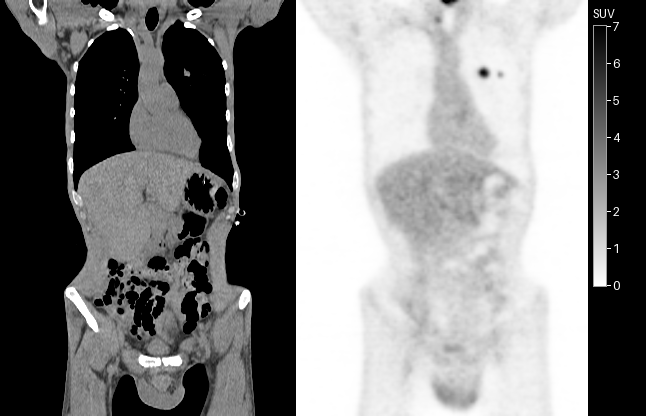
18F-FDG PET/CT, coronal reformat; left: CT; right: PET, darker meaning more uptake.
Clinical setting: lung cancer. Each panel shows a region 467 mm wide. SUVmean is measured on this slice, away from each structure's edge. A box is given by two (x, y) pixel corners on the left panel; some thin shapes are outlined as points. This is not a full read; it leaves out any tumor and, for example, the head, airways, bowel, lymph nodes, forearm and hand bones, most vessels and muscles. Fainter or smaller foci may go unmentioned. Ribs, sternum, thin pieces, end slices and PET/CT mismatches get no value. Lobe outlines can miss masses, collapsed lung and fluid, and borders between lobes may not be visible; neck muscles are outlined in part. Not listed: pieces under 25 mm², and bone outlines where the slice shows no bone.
The plane lies in the front part of the trunk.
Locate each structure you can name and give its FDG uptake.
Bladder, (148, 343)-(167, 353), SUV up to 2.7 here. Liver (77, 152)-(201, 258): mean SUV 2.4. Lower lobe of the left lung outline (201, 148) (205, 150) (206, 160) (211, 165) (229, 159) (232, 169) (230, 186) (224, 177) (201, 164) (201, 157) (199, 156) and (206, 118)-(226, 143): mean SUV 0.3, well below the liver. Lower lobe of the right lung, (73, 135)-(134, 186), mean SUV 0.4, well below the liver. Middle lobe of the right lung (74, 94)-(134, 141): mean SUV 0.4, well below the liver. Upper lobe of the left lung, (163, 21)-(229, 164), mean SUV 0.4, well below the liver. Upper lobe of the right lung (74, 28)-(137, 98): mean SUV 0.4, well below the liver. Stomach with its contents, (171, 171)-(215, 241), mean SUV 1.2, below the liver. Left lobe of the thyroid: (158, 0)-(166, 16). Right lobe of the thyroid: (138, 0)-(145, 16). Heart muscle, outline (168, 111) (179, 111) (186, 114) (195, 128) (198, 129) (201, 147) (197, 155) (183, 156) (174, 153) (160, 140) (157, 122), mean SUV 1.8, below the liver. Right atrium, (127, 99)-(151, 145), mean SUV 1.7, below the liver. The left ventricle is at (166, 118)-(198, 153) and (161, 114)-(164, 117), mean SUV 1.8, below the liver. The right ventricle is at outline (152, 118) (157, 120) (158, 138) (167, 148) (167, 151) (164, 149) (151, 149) (142, 145) (150, 134), mean SUV 1.8, below the liver. Aorta (138, 52)-(164, 113): mean SUV 1.9, below the liver. Left external iliac or femoral artery at (199, 330)-(210, 359). The right external iliac artery is at (117, 322)-(122, 331). Right femoral artery at (107, 365)-(110, 370). Left external iliac or femoral vein: (199, 341)-(203, 353). Right external iliac or femoral vein at (119, 330)-(123, 344). Pulmonary trunk (158, 81)-(178, 110): mean SUV 1.8, below the liver. Right gluteus minimus: (72, 304)-(80, 327). The left iliopsoas muscle is at (211, 304)-(235, 355), mean SUV 0.7. The right iliopsoas muscle is at (88, 307)-(117, 370), mean SUV 0.9. Left pubic bone near the pubic tubercle, (162, 356)-(181, 366), mean SUV 1.7. Left iliac bone (239, 289)-(249, 308): mean SUV 0.9. Right iliac bone, outline (67, 287) (75, 289) (94, 320) (96, 331) (91, 329) (76, 304) (67, 297) (65, 293), mean SUV 1.0. The right pubic bone near the pubic tubercle is at (138, 354)-(160, 366), mean SUV 1.6. Left clavicle, (187, 9)-(200, 20), mean SUV 0.7. The right clavicle is at (99, 9)-(113, 21), mean SUV 1.1. Right humerus, (29, 0)-(45, 23), mean SUV 0.6. Right ribs: (107, 24)-(117, 29) and (88, 39)-(92, 46) and (74, 62)-(76, 70) and (70, 84)-(73, 95) and (70, 109)-(73, 115) and (71, 129)-(73, 141) and (68, 157)-(72, 171) and (72, 191)-(80, 201). Left ribs at (184, 22)-(195, 27) and (208, 39)-(212, 44) and (222, 60)-(226, 68) and (225, 84)-(228, 95) and (226, 111)-(228, 121) and (227, 135)-(231, 149) and (232, 171)-(237, 186).
A focus of increased uptake lies in the lower neck or upper chest, near the midline, next to the left lobe of the thyroid and the right lobe of the thyroid, at (144, 0)-(161, 5); peak above the display maximum of SUV 7. A focus of increased uptake lies in the left lung field, in or next to the upper lobe of the left lung, at (182, 67)-(192, 76); SUV up to 6.8 here. There is a focus of increased uptake in the chest, near the midline, next to the right lobe of the thyroid (SUV up to 3.6 here), at (140, 17)-(142, 21).